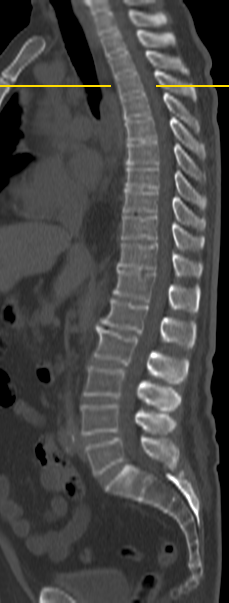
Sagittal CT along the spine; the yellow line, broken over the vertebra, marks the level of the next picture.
The line runs through the body of T4.
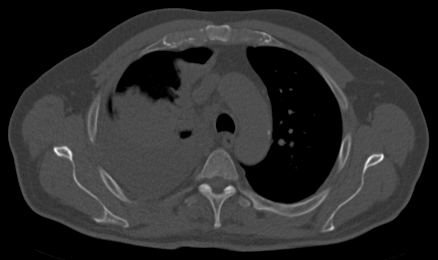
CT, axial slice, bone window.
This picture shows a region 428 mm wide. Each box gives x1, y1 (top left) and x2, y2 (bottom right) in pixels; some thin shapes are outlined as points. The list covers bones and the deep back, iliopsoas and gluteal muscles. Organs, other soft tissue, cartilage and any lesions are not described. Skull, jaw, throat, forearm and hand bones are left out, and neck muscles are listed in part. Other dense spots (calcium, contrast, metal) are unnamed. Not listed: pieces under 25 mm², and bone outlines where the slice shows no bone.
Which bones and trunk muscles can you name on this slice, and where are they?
T4 vertebra: x1=200 y1=149 x2=238 y2=178 and outline 199,187 210,189 214,193 234,189 234,194 225,198 221,204 219,226 214,225 215,213 211,201 199,191. Part of T5: x1=240 y1=198 x2=248 y2=206 and x1=200 y1=184 x2=210 y2=188 and x1=225 y1=186 x2=233 y2=191. Left 2nd rib: x1=263 y1=33 x2=284 y2=46. Left 3rd rib: x1=320 y1=69 x2=347 y2=109. Left 4th rib at x1=337 y1=135 x2=350 y2=172. Left 5th rib: outline 236,183 243,190 279,204 304,203 325,190 327,194 310,211 285,215 257,208. Right 2nd rib: x1=142 y1=36 x2=168 y2=54. The right 3rd rib is at x1=88 y1=96 x2=99 y2=143. The right 4th rib is at x1=100 y1=170 x2=131 y2=202. Sternum: x1=203 y1=25 x2=234 y2=42. Left scapula: outline 374,153 381,153 382,160 365,171 358,192 335,212 332,219 334,228 322,230 335,209 357,190 361,183 364,163. The right scapula is at outline 61,145 67,146 72,152 77,180 111,212 124,218 127,225 95,219 102,214 103,209 96,199 76,183 70,161 54,152 54,147. The left deep back muscles are at x1=223 y1=199 x2=254 y2=225. The right deep back muscles are at x1=179 y1=198 x2=211 y2=223.